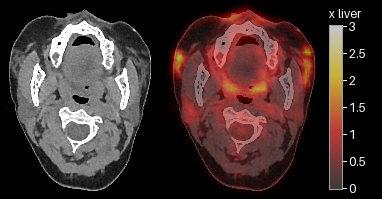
18F-FDG PET/CT, axial slice; CT on the left, PET fused with CT on the right.
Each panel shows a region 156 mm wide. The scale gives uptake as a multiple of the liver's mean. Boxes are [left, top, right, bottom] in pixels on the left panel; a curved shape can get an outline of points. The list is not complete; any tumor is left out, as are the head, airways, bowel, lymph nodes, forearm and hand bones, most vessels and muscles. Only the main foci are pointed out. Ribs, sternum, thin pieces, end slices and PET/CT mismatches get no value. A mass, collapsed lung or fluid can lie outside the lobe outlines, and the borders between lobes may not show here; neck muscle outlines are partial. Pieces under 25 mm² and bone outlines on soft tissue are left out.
Level of the upper cervical spine.
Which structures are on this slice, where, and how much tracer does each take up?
[{"structure": "cervical vertebra", "location": "outline 62,108 71,113 83,108 92,117 93,125 100,127 98,119 101,119 104,126 97,131 94,139 73,152 61,130 61,120 67,116 59,113", "uptake": "mean uptake 0.8 times the liver's"}]
Focal uptake at the level of the upper neck, over 4 cm in front of the spine, right of the midline, at [10, 51, 19, 69]: peak uptake 2.5 times the liver's mean. There is a focus of increased uptake at the level of the upper neck, left of the midline, in front of the spine (peak uptake 1.9 times the liver's mean), at [86, 76, 101, 93]. There is a focus of increased uptake at the level of the upper neck, far left of the midline (peak uptake 1.7 times the liver's mean), at [139, 59, 146, 82]. A focus of increased uptake lies at the level of the upper neck, right of the midline, in front of the spine, at [59, 81, 75, 91]; peak uptake 1.7 times the liver's mean.